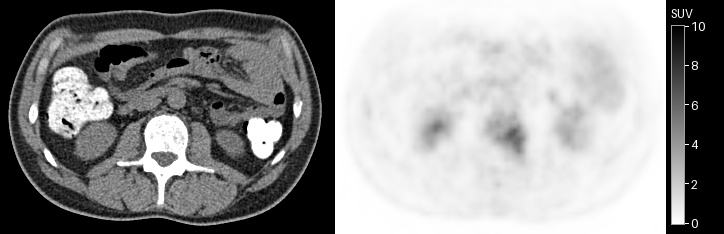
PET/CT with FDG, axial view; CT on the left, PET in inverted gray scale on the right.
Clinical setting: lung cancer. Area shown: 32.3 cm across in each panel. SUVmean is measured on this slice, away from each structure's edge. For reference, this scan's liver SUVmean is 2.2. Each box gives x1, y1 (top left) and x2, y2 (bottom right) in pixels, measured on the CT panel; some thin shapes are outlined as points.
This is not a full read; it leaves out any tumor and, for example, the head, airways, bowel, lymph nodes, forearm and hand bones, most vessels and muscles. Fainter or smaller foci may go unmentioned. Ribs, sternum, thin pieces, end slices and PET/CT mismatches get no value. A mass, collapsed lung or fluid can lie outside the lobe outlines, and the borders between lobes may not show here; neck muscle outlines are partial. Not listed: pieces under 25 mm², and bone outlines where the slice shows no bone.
Abdomen.
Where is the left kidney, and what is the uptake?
At x1=217 y1=130 x2=242 y2=153; SUVmean about 2.4, similar to the liver.
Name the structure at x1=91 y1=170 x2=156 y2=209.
Right deep back muscles, SUVmean about 0.6.
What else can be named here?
Left deep back muscles: x1=167 y1=173 x2=233 y2=212; SUVmean about 0.7
Left psoas: x1=191 y1=122 x2=210 y2=160; SUVmean about 0.7
Right kidney: x1=75 y1=124 x2=116 y2=158; SUVmean about 2.6, above the liver
Right psoas: x1=117 y1=122 x2=140 y2=157; SUVmean about 0.6
Right ribs: x1=29 y1=104 x2=37 y2=121 and x1=44 y1=148 x2=54 y2=164
Inferior vena cava: x1=137 y1=96 x2=159 y2=110
Vertebra: outline 158,116 173,116 182,122 186,130 183,157 189,164 203,168 186,167 180,174 167,178 163,184 162,203 158,203 158,179 151,170 144,169 143,163 118,164 140,161 146,155 144,130 151,119; SUVmean about 2.2 outside the focus
Left ribs: x1=294 y1=102 x2=300 y2=115 and x1=272 y1=151 x2=283 y2=163
Aorta: x1=167 y1=90 x2=185 y2=107; SUVmean about 1.6, below the liver
Increased uptake in or close to the right kidney lies at x1=94 y1=121 x2=108 y2=133; peak SUV 5.4 in this picture.
There is a focus of increased uptake in the spine (peak SUV 6.5 in this picture), at x1=163 y1=126 x2=188 y2=152.